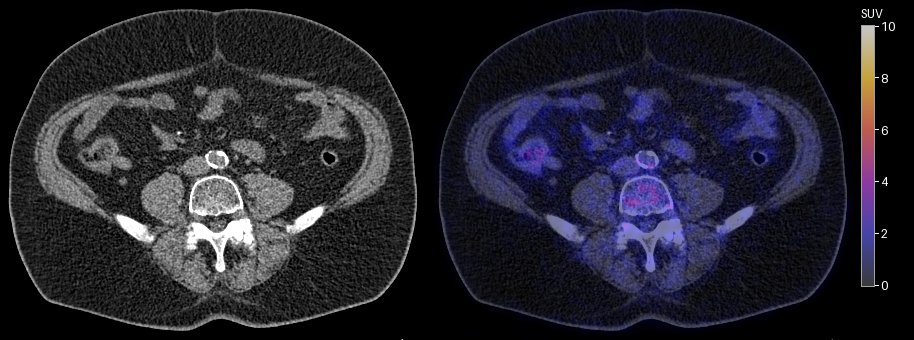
[18F]FDG PET/CT, axial slice; CT on the left, PET fused with CT on the right.
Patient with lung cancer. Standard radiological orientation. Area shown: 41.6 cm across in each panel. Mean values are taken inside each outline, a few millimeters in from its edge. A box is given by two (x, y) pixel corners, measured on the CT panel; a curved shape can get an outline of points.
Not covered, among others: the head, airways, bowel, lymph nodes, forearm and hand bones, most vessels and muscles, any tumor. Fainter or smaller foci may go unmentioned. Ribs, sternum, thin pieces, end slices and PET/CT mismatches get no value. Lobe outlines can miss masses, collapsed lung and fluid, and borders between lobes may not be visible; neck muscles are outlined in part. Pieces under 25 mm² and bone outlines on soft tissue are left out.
Level of the iliac crests.
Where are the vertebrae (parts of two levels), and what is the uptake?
At (190, 176)-(242, 215) and outline (243, 218) (249, 219) (250, 227) (241, 224) (239, 227) (250, 243) (237, 240) (233, 235) (228, 238) (222, 248) (224, 269) (217, 270) (217, 253) (209, 240) (197, 238) (193, 244) (195, 247) (190, 246) (197, 227) (191, 224) (221, 233) (230, 222) and (245, 230)-(253, 240); SUVmean 2.2.
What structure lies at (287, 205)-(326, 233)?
Left ilium.
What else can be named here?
Inferior vena cava: (185, 156)-(209, 173); SUVmean 1.6
Right deep back muscles: (154, 236)-(213, 289); SUVmean 0.9
Aorta: (211, 153)-(224, 164)
Right ilium: (114, 213)-(153, 241)
Left psoas: (247, 174)-(290, 215); SUVmean 0.8
Left deep back muscles: (228, 230)-(287, 287); SUVmean 0.9
Right psoas: (143, 174)-(182, 220); SUVmean 1.0